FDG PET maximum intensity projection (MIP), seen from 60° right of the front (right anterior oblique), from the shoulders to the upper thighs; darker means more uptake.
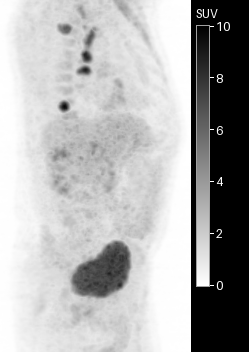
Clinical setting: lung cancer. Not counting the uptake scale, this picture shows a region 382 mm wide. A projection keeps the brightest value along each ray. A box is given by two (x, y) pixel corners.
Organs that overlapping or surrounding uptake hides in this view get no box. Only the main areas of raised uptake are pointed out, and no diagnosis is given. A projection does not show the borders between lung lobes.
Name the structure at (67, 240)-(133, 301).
Urinary bladder, peak SUV 8.8 in this picture.
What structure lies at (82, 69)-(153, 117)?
Heart, peak SUV 3.8 in this picture.
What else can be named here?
Left kidney: (83, 138)-(122, 199); peak SUV 4.8 in this picture
Right kidney: (42, 141)-(80, 202); peak SUV 5.1 in this picture
There is a focus of increased uptake in the right lung field, in or next to the right lower lobe (peak SUV 9.7 in this picture), at (57, 99)-(71, 112). There is a focus of increased uptake in the chest, right of the midline (peak SUV 8.9 in this picture), at (75, 64)-(93, 76). Increased uptake in the chest, right of the midline covers (80, 27)-(97, 63) (peak SUV 8.5 in this picture). There is a focus of increased uptake in the right lung field, in or next to the right upper lobe (peak SUV 6.5 in this picture), at (56, 22)-(73, 34). There is a focus of increased uptake in the lower neck or upper chest, right of the midline (peak SUV 4.3 in this picture), at (76, 3)-(86, 16). There is a focus of increased uptake in the lower neck or upper chest, left of the midline (peak SUV 4.0 in this picture), at (112, 0)-(131, 17).